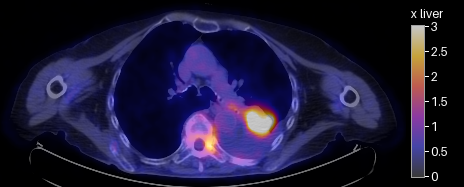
PET/CT with FDG, axial slice; fused image.
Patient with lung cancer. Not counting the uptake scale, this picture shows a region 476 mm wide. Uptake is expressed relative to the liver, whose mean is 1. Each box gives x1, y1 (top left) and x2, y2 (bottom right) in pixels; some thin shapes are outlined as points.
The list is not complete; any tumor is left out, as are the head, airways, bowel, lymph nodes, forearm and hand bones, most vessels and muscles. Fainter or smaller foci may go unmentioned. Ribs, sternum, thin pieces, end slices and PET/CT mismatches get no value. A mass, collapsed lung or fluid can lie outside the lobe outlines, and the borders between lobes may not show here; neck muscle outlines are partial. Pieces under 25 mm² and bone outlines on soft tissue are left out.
The slice passes through the chest.
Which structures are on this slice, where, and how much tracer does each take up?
| Structure | Location | Uptake |
|---|---|---|
| right lower lobe | x1=121 y1=96 x2=209 y2=158 | mean uptake 0.2 times the liver's |
| left upper lobe | x1=202 y1=31 x2=291 y2=124 | mean uptake 0.3 times the liver's |
| right upper lobe | x1=114 y1=22 x2=199 y2=123 | mean uptake 0.2 times the liver's |
| aorta | x1=186 y1=45 x2=215 y2=75 and x1=214 y1=109 x2=236 y2=131 | mean uptake 0.8 times the liver's |
| pulmonary artery | x1=213 y1=75 x2=240 y2=109 | mean uptake 0.8 times the liver's |
| left deep back muscles | x1=204 y1=158 x2=225 y2=169 | - |
| right deep back muscles | x1=176 y1=157 x2=196 y2=169 | - |
| left humerus | x1=340 y1=86 x2=358 y2=106 | mean uptake 0.2 times the liver's |
| right humerus | x1=47 y1=75 x2=66 y2=97 | mean uptake 0.2 times the liver's |
| right scapula | x1=123 y1=158 x2=132 y2=170 and x1=111 y1=147 x2=116 y2=153 | - |
| sternum | x1=193 y1=18 x2=218 y2=32 | - |
| vertebrae (parts of two levels) | x1=187 y1=114 x2=211 y2=132 and outline 198,131 210,132 210,145 224,161 209,154 200,157 191,154 177,163 174,161 188,145 187,133 and x1=199 y1=163 x2=202 y2=170 | - |
| right ribs | x1=146 y1=18 x2=168 y2=33 and x1=113 y1=70 x2=119 y2=85 and x1=108 y1=97 x2=113 y2=109 and x1=112 y1=116 x2=118 y2=127 and x1=120 y1=134 x2=129 y2=147 and outline 183,139 185,146 179,152 174,153 168,161 159,164 146,163 144,161 144,159 162,159 171,155 177,150 | - |
| left ribs | x1=246 y1=27 x2=267 y2=42 and x1=289 y1=75 x2=295 y2=90 and x1=292 y1=99 x2=297 y2=111 and x1=287 y1=118 x2=293 y2=128 and x1=271 y1=135 x2=282 y2=149 and outline 214,137 219,147 230,156 241,160 254,160 254,164 238,164 229,161 220,150 211,144 | - |
Focal uptake in the chest, left of the midline, next to the left upper lobe, at x1=239 y1=105 x2=277 y2=138: peak over 3 x liver, where the scale ends. A focus of increased uptake lies at the edge of the spine, at x1=195 y1=125 x2=218 y2=150; peak uptake 2.7 times the liver's mean. At the edge of a vertebra, degenerative change or muscle can take up FDG; infection, inflammation or a tumor can look the same.